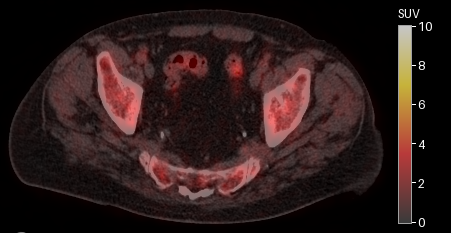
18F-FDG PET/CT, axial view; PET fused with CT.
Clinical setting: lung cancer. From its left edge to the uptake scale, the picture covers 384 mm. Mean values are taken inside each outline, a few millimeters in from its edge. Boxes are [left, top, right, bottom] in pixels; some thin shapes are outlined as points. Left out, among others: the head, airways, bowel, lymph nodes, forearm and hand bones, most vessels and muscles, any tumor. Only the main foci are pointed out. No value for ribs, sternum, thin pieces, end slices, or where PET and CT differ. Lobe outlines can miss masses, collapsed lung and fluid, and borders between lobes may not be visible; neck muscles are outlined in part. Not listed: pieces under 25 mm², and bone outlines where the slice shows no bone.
Pelvis.
Left external iliac or femoral artery: [258, 60, 267, 71]. Right external iliac artery at [136, 52, 146, 62]. Left external iliac or femoral vein: [250, 67, 261, 86]. The right iliac vein is at [144, 61, 154, 77]. The left deep back muscles are at [207, 195, 223, 206]. The right deep back muscles are at [165, 189, 183, 199]. Left gluteus maximus, outline 330,143 341,143 343,148 320,170 285,183 267,196 241,199 245,191 269,177 288,158, SUVmean 0.5. Right gluteus maximus outline 58,129 84,135 114,150 147,175 154,193 151,196 138,193 94,166 71,159 59,145: SUVmean 0.5. Left gluteus medius, outline 339,81 351,84 358,95 360,103 351,125 320,145 305,146 281,156 285,147 332,114 338,99, SUVmean 0.8. Right gluteus medius [48, 67, 89, 129] and [107, 135, 115, 142]: SUVmean 0.8. Left gluteus minimus outline 322,72 332,81 328,105 303,133 293,136 293,130 315,102 316,78: SUVmean 0.7. Right gluteus minimus, outline 81,57 89,60 90,89 110,122 99,119 76,94 73,81, SUVmean 0.7. The left iliopsoas is at [262, 54, 314, 88], SUVmean 1.0. Right iliopsoas [98, 41, 141, 82]: SUVmean 0.9. The left ilium and acetabulum are at [263, 68, 310, 147], SUVmean 2.5. Left ilium at [248, 159, 259, 181]. Right ilium [96, 51, 141, 133] and [139, 151, 149, 164]: SUVmean 2.5. The sacrum is at [150, 157, 247, 199], SUVmean 1.9.